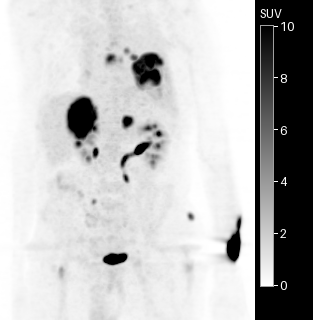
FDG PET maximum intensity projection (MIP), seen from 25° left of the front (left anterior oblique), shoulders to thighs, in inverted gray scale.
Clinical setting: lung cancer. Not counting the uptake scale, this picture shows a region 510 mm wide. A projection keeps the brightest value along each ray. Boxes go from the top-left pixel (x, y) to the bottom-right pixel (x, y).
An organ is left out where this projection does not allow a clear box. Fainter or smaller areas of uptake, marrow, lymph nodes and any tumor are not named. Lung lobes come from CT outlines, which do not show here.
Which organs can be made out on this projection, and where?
| Structure | Location | Uptake |
|---|---|---|
| left kidney | (126, 116) to (173, 173) | peak above SUV 10, the top of the scale |
| right kidney | (67, 112) to (103, 170) | peak above SUV 10, the top of the scale |
| urinary bladder | (94, 244) to (130, 270) | peak above SUV 10, the top of the scale |
Increased uptake at the level of the pelvis, 26 cm left of the midline covers (225, 215) to (241, 263) (peak above SUV 10, the top of the scale). An area of increased uptake lies in the chest, left of the midline, covering (129, 51) to (165, 90); peak above SUV 10, the top of the scale. Focal uptake in the chest, near the midline, at (103, 52) to (123, 66): peak SUV 9.4 in this picture. A focus of increased uptake lies in the chest, left of the midline, at (123, 47) to (129, 56); peak SUV 5.5 in this picture.
Further increased uptake at (122, 172) to (129, 183) and (187, 212) to (194, 219) (highest among them: peak SUV 9.9 in this picture) lies outside the named organs, though on this projection it may overlap them. There is also increased uptake at (66, 95) to (99, 140) on this projection (peak above SUV 10, the top of the scale).